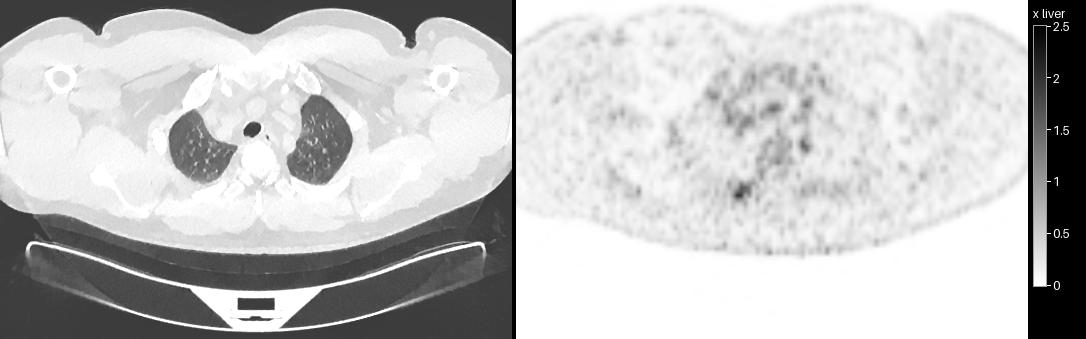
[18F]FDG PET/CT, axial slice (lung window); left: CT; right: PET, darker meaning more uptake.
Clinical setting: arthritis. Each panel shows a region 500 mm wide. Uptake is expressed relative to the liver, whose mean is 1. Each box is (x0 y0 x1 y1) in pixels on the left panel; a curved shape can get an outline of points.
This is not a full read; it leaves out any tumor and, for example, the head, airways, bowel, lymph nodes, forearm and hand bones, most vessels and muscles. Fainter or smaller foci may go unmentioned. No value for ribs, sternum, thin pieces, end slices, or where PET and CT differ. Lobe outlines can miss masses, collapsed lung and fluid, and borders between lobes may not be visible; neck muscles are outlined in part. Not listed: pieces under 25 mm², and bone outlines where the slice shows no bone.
Chest.
Anatomy and uptake:
Left upper lobe: (287 92 352 185); mean uptake 0.2 times the liver's
Right upper lobe: (167 107 237 185); mean uptake 0.2 times the liver's
Left deep back muscles: (263 190 296 220); mean uptake 0.3 times the liver's
Right deep back muscles: (220 190 253 221); mean uptake 0.3 times the liver's
Left clavicle: (282 86 287 93)
Right clavicle: (221 83 231 94)
Left humerus: (430 64 458 94); mean uptake 0.3 times the liver's
Right humerus: (44 64 76 93); mean uptake 0.3 times the liver's
Left scapula: outline 410,161 421,169 417,179 402,183 386,202 362,215 370,204 380,203 396,188 405,166; mean uptake 0.4 times the liver's
Right scapula: outline 98,164 103,164 125,202 136,209 146,210 148,214 141,215 127,208 111,188 93,183 90,173; mean uptake 0.5 times the liver's
Sternum: (222 60 287 86)
Vertebrae (parts of two levels): (241 143 275 169) and (224 172 252 200) and (265 172 294 197) and (255 199 261 212); mean uptake 0.7 times the liver's
Right ribs: (181 67 216 112) and (152 128 165 154) and (190 180 229 201)
Left ribs: (289 61 319 92) and (348 110 360 129) and (276 165 281 174) and (288 176 350 200)
Focal uptake in the chest, right of the midline, next to a right rib and the spine, at (219 186 229 198): peak uptake 2.0 times the liver's mean. At the edge of a vertebra, degenerative change or muscle can take up FDG; infection, inflammation or a tumor can look the same.